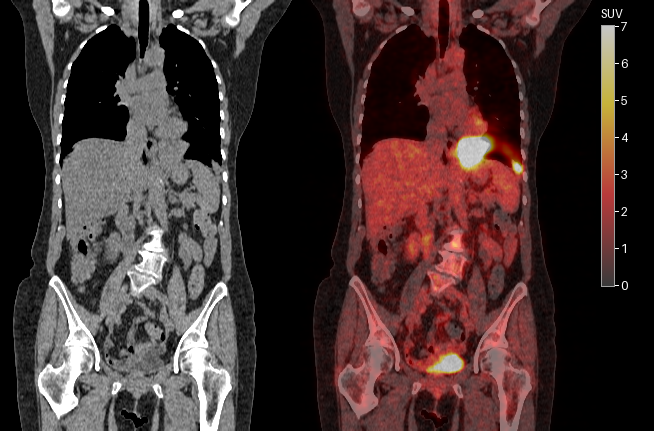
18F-FDG PET/CT, coronal slice; CT on the left, PET fused with CT on the right.
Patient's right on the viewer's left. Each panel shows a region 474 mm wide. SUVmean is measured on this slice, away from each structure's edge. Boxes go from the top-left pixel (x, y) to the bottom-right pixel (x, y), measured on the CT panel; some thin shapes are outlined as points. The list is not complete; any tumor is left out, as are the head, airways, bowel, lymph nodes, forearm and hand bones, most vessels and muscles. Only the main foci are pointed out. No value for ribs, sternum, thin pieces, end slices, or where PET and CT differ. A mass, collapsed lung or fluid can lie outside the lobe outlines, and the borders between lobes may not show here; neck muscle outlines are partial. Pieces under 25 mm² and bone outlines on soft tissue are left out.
The plane lies in the middle of the trunk.
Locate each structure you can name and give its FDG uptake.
| Structure | Location | Uptake |
|---|---|---|
| left adrenal gland | (168, 189) to (176, 203) | - |
| right adrenal gland | (128, 197) to (131, 200) | - |
| urinary bladder | (129, 352) to (163, 372) | peak above SUV 7, the top of the scale |
| right kidney | (109, 232) to (118, 254) | - |
| liver | (60, 139) to (131, 237) and (135, 165) to (147, 188) | SUVmean 2.4 |
| left lower lobe | (180, 131) to (221, 166) | SUVmean 1.1 outside the focus |
| right lower lobe | (60, 109) to (127, 160) | SUVmean 0.4 |
| right middle lobe | (63, 92) to (125, 117) | SUVmean 0.4 |
| left upper lobe | (159, 26) to (219, 138) | SUVmean 0.5 |
| right upper lobe | (67, 26) to (133, 95) | SUVmean 0.4 |
| pancreas | (177, 193) to (195, 209) | SUVmean 1.7 |
| spleen | (184, 161) to (219, 213) | SUVmean 2.5 |
| stomach | (166, 163) to (188, 185) | SUVmean 2.8; in or next to it: peak above SUV 7, the top of the scale |
| left thyroid lobe | (149, 0) to (156, 21) | SUVmean 1.5 |
| right thyroid lobe | (130, 0) to (138, 23) | SUVmean 1.7 |
| myocardium | (156, 112) to (186, 140) | SUVmean 2.9 |
| left atrium | (131, 92) to (167, 126) | SUVmean 1.5 |
| right atrium | (128, 118) to (141, 130) | SUVmean 1.3 |
| left ventricle | (160, 118) to (174, 130) | - |
| aorta | (151, 163) to (167, 231) and (144, 51) to (163, 66) | SUVmean 2.1 |
| left iliac artery | (157, 292) to (166, 303) | - |
| left iliac vein | (143, 285) to (156, 299) | SUVmean 1.8 |
| left external iliac vein | (165, 317) to (174, 331) | - |
| right iliac vein | outline (125, 283) (127, 285) (125, 297) (117, 305) (111, 321) (106, 323) (106, 317) (117, 299) (119, 290) | SUVmean 1.7 |
| inferior vena cava | (123, 126) to (145, 224) | SUVmean 1.6 |
| pulmonary artery | (125, 71) to (165, 91) | SUVmean 1.6 |
| left gluteus medius | (217, 296) to (233, 363) | SUVmean 1.1 |
| right gluteus medius | (35, 289) to (55, 368) | SUVmean 1.0 |
| left gluteus minimus | (206, 309) to (221, 363) | SUVmean 1.2 |
| right gluteus minimus | (48, 298) to (67, 364) | SUVmean 1.0 |
| left iliopsoas | (166, 270) to (211, 333) | SUVmean 0.9 |
| right iliopsoas | outline (134, 244) (136, 244) (136, 254) (125, 272) (124, 280) (120, 283) (116, 299) (108, 309) (108, 312) (99, 320) (94, 333) (91, 333) (74, 310) (68, 297) (68, 292) (78, 304) (91, 313) (96, 313) (109, 275) (119, 263) (126, 247) | SUVmean 0.9 |
| left ilium and acetabulum | outline (219, 281) (225, 285) (226, 293) (213, 305) (207, 317) (203, 332) (207, 343) (205, 351) (191, 349) (186, 355) (179, 357) (177, 360) (177, 372) (175, 372) (173, 370) (173, 358) (179, 341) (203, 312) (215, 285) | SUVmean 1.5 |
| left inferior pubic (ischiopubic) ramus | (152, 384) to (161, 396) | - |
| right ilium and acetabulum | outline (53, 275) (56, 275) (61, 281) (75, 314) (94, 341) (99, 358) (97, 370) (95, 362) (92, 361) (87, 353) (82, 349) (67, 348) (65, 344) (70, 331) (69, 324) (62, 300) (49, 284) | SUVmean 1.5 |
| right inferior pubic (ischiopubic) ramus | (112, 382) to (120, 393) | - |
| left clavicle | (173, 9) to (181, 18) | - |
| right clavicle | (102, 6) to (113, 14) | - |
| left femur | (181, 349) to (230, 430) | SUVmean 1.1 |
| right femur | (38, 345) to (91, 417) | SUVmean 1.0 |
| left humerus | (226, 0) to (250, 25) | - |
| right humerus | (52, 0) to (69, 16) | SUVmean 1.1 |
| vertebrae (parts of three levels) | (152, 230) to (161, 235) and (145, 240) to (162, 250) and (135, 251) to (165, 276) and (127, 272) to (154, 293) | SUVmean 2.4 |
| right ribs | (96, 26) to (106, 33) and (81, 41) to (86, 48) and (68, 64) to (71, 68) and (63, 81) to (67, 87) and (60, 96) to (64, 102) and (59, 114) to (62, 123) and (57, 135) to (61, 143) and (56, 156) to (59, 164) and (56, 176) to (59, 185) and (58, 199) to (61, 207) | - |
| left ribs | (176, 26) to (188, 33) and (199, 41) to (203, 48) and (211, 60) to (214, 66) and (215, 77) to (219, 83) and (218, 92) to (221, 100) and (219, 111) to (223, 119) and (219, 129) to (223, 138) and (220, 150) to (224, 160) and (223, 172) to (226, 181) and (222, 197) to (225, 203) | - |
An area of increased uptake lies in the chest, left of the midline, next to the left lower lobe, covering (154, 139) to (195, 160); peak above SUV 7, the top of the scale. A focus of increased uptake lies at the edge of the left lower lobe, at (203, 148) to (222, 173); peak above SUV 7, the top of the scale.